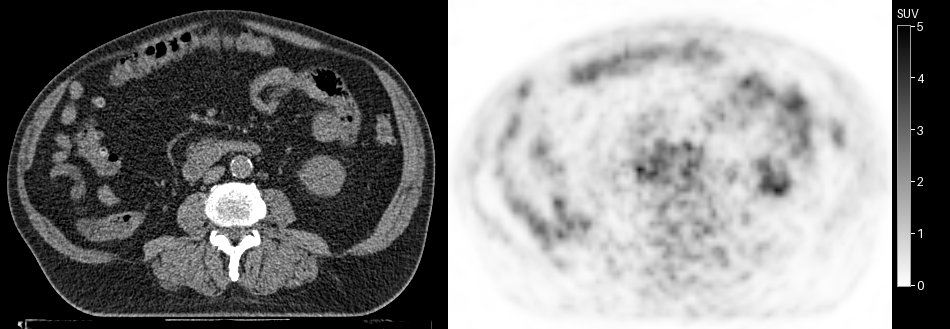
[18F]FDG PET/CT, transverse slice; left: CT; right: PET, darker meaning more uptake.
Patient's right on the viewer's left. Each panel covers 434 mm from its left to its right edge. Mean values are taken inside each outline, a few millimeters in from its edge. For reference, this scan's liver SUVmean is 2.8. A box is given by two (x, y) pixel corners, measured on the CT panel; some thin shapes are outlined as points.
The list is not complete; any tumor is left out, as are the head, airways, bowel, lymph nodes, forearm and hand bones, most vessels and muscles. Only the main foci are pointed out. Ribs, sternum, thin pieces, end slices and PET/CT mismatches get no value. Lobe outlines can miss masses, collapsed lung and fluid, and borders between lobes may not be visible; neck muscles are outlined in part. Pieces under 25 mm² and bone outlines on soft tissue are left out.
Abdomen.
Left kidney, (300, 156)-(345, 195), mean SUV 2.5, similar to the liver. Aorta, (229, 156)-(253, 178), mean SUV 2.6, similar to the liver. IVC, (203, 166)-(224, 182), mean SUV 2.4, similar to the liver. Left paraspinal muscles (243, 240)-(313, 292): mean SUV 0.9. The right paraspinal muscles are at (157, 248)-(225, 293), mean SUV 0.8. Left psoas muscle (265, 189)-(293, 227): mean SUV 0.9. Right psoas muscle (178, 194)-(204, 233): mean SUV 0.8. Vertebrae (parts of two levels): (206, 183)-(265, 222) and (211, 231)-(216, 241) and (252, 231)-(259, 244) and outline (217, 236) (224, 236) (231, 248) (239, 246) (248, 236) (256, 242) (256, 245) (240, 252) (236, 279) (229, 275) (231, 254) (214, 244).